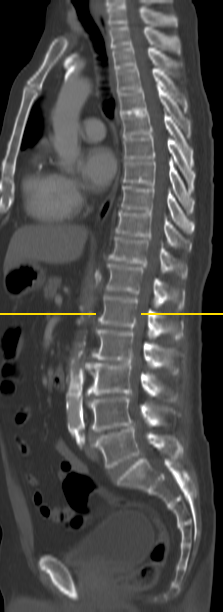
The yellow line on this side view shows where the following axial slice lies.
The line runs through the body of L1.
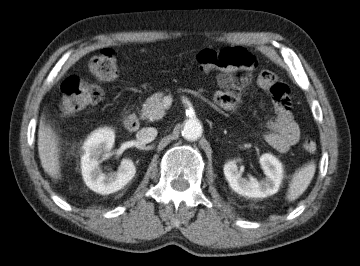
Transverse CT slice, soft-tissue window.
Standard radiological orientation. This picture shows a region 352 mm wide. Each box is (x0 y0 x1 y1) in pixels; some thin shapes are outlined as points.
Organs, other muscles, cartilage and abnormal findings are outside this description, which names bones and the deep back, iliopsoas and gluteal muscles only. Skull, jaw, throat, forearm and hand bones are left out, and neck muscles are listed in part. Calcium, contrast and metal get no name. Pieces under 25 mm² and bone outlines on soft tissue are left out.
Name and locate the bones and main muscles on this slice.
Structures:
- L1 vertebra: (147 147 211 206)
- Left 8th rib: (301 79 308 88)
- Left 9th rib: (312 101 322 121)
- Left 10th rib: (321 155 328 177)
- Left 11th rib: (287 207 303 218)
- Left 12th rib: (236 221 257 228)
- Right 9th rib: (47 67 58 81)
- Right 10th rib: (27 119 34 145)
- Right 11th rib: (53 196 71 209)
- Right 12th rib: (105 207 125 217)
- Left deep back muscles: (182 209 252 245)
- Right deep back muscles: (93 203 171 238)
- Right psoas: (149 166 152 177)